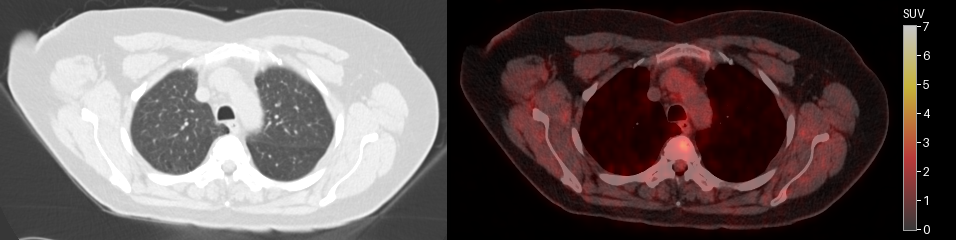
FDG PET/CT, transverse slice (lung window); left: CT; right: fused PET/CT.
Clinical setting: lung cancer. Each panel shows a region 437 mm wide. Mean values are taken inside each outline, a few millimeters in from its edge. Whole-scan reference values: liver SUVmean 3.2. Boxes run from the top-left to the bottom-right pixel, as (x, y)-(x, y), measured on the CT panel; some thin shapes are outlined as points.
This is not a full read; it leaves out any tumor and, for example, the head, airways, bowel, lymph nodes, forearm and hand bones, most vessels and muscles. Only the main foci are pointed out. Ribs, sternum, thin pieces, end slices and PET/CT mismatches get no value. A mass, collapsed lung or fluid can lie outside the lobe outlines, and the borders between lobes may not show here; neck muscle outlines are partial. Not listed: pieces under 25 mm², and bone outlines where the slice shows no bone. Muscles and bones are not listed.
Chest.
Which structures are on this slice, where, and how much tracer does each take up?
[{"structure": "left lower lobe", "location": "(246, 136)-(326, 181)", "uptake": "SUVmean 0.6, well below the liver"}, {"structure": "left upper lobe", "location": "(247, 65)-(334, 148)", "uptake": "SUVmean 0.6, well below the liver"}, {"structure": "right upper lobe", "location": "(130, 69)-(226, 174)", "uptake": "SUVmean 0.7, well below the liver"}, {"structure": "aorta", "location": "(232, 84)-(258, 126)", "uptake": "SUVmean 1.3, below the liver"}]